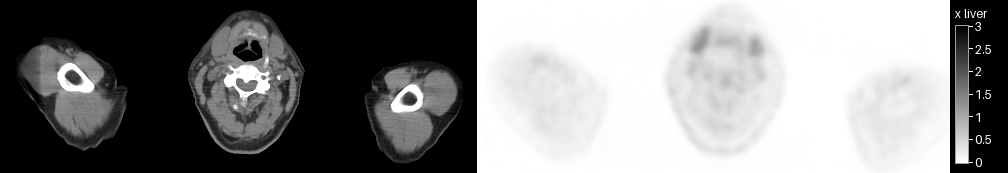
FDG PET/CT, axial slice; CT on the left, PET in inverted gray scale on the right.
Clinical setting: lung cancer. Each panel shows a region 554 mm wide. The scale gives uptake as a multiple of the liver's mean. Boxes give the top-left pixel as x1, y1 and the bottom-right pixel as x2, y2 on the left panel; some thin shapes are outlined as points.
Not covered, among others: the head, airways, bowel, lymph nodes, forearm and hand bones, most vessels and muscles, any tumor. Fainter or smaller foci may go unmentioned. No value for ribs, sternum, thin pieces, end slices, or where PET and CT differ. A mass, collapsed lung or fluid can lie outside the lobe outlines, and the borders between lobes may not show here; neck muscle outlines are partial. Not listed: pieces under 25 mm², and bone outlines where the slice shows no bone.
Level of the upper cervical spine.
[{"structure": "left humerus", "location": "x1=392 y1=85 x2=423 y2=111", "uptake": "mean uptake 0.3 times the liver's"}, {"structure": "right humerus", "location": "x1=57 y1=63 x2=92 y2=92", "uptake": "mean uptake 0.3 times the liver's"}, {"structure": "cervical vertebra", "location": "x1=224 y1=66 x2=270 y2=104"}]